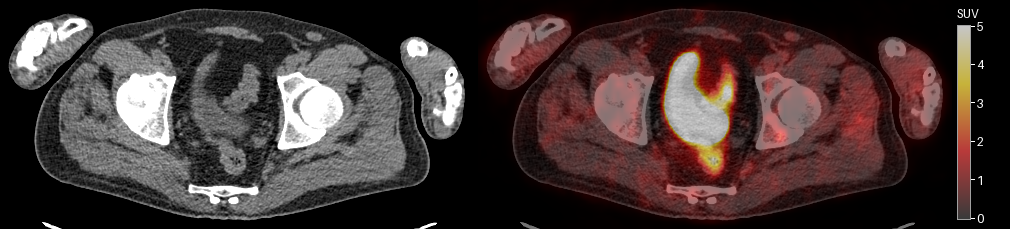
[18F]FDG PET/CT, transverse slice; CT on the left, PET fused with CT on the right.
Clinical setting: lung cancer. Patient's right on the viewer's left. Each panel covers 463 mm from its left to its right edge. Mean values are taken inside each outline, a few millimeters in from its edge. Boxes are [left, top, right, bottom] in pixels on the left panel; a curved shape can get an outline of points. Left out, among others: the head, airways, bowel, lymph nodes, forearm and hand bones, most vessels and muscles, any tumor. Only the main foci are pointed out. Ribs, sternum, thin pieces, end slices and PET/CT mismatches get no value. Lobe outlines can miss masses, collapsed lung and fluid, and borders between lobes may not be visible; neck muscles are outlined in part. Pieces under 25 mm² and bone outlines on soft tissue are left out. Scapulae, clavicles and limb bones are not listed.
Pelvic level.
| Structure | Location | Uptake |
|---|---|---|
| left iliac or femoral artery | [299, 51, 311, 62] | - |
| right iliac or femoral artery | [151, 49, 161, 58] | - |
| left iliac or femoral vein | [285, 56, 298, 70] | - |
| right iliac or femoral vein | [161, 56, 171, 68] | - |
| left gluteus maximus | [258, 146, 401, 205] | mean SUV 0.6 |
| right gluteus maximus | outline 65,133 129,151 163,166 178,177 186,190 186,198 176,201 126,176 85,169 68,152 | mean SUV 0.5 |
| left gluteus medius | [341, 108, 392, 155] | mean SUV 0.9 |
| right gluteus medius | [61, 85, 110, 141] | mean SUV 0.7 |
| left gluteus minimus | outline 364,96 369,97 369,105 363,121 340,141 330,142 333,134 350,118 | mean SUV 0.7 |
| right gluteus minimus | outline 95,83 103,86 107,99 130,133 121,130 95,108 91,102 91,88 | mean SUV 0.7 |
| left iliopsoas muscle | [302, 49, 352, 78] | mean SUV 0.5 |
| right iliopsoas muscle | [107, 42, 160, 73] | mean SUV 0.4 |
| left pelvic bone | [277, 73, 325, 149] | mean SUV 0.8 |
| right pelvic bone | [117, 72, 175, 144] | mean SUV 0.6 |
| sacrum | [188, 185, 258, 203] | mean SUV 1.0 |
There is also increased uptake at [186, 52, 253, 146] and [230, 156, 239, 164] (highest among them: peak above the display maximum of SUV 5).